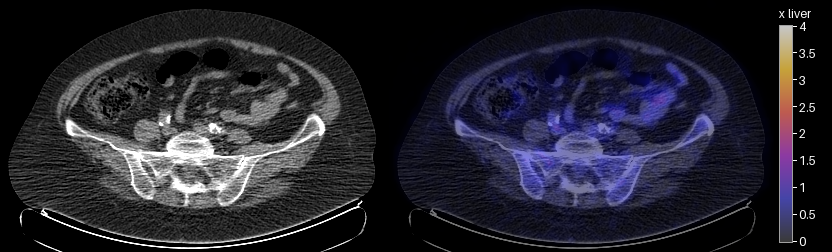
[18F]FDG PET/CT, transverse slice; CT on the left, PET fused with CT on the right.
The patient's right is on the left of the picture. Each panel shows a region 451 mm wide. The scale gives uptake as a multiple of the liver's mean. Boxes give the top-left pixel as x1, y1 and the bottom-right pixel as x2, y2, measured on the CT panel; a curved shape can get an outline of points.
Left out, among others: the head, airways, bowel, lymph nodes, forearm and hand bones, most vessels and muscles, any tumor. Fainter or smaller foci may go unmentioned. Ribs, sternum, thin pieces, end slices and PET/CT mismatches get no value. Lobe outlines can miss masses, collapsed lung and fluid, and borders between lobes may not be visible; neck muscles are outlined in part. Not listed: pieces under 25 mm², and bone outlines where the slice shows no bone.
The slice passes through the pelvis.
The left iliac artery is at x1=209 y1=124 x2=226 y2=134. Right iliac artery: x1=158 y1=113 x2=169 y2=125. The left iliac vein is at x1=194 y1=122 x2=212 y2=138. Right iliac vein at x1=162 y1=125 x2=172 y2=135. The left deep back muscles are at x1=191 y1=195 x2=213 y2=208. The right deep back muscles are at x1=156 y1=186 x2=180 y2=205, mean uptake 0.3 times the liver's. The left gluteus maximus is at x1=243 y1=179 x2=288 y2=205, mean uptake 0.2 times the liver's. Right gluteus maximus, x1=100 y1=175 x2=129 y2=198, mean uptake 0.2 times the liver's. Left gluteus medius x1=250 y1=137 x2=317 y2=184: mean uptake 0.2 times the liver's. The right gluteus medius is at x1=75 y1=139 x2=129 y2=178, mean uptake 0.3 times the liver's. The left iliopsoas is at x1=228 y1=129 x2=293 y2=153, mean uptake 0.3 times the liver's. The right psoas is at x1=135 y1=121 x2=158 y2=141, mean uptake 0.4 times the liver's. The right iliacus is at x1=100 y1=134 x2=138 y2=148. Left ilium, outline 313,114 323,123 324,130 320,135 314,135 286,150 263,156 253,165 238,197 225,205 218,202 221,188 238,170 245,157 264,154 273,147 286,145 299,135 307,119, mean uptake 0.6 times the liver's. Right ilium, outline 67,120 82,130 107,138 123,149 136,151 141,167 152,182 152,197 147,199 136,192 131,184 130,168 120,152 106,142 69,134 66,129, mean uptake 0.7 times the liver's. The sacrum is at x1=138 y1=146 x2=243 y2=204, mean uptake 0.6 times the liver's. Vertebra at x1=173 y1=132 x2=208 y2=146.